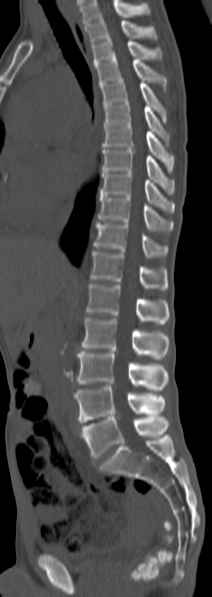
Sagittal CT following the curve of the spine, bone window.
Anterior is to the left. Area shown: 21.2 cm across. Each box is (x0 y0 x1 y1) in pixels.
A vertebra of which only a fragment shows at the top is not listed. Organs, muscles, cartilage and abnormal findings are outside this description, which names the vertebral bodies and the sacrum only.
The vertebral bodies shown are:
- T1: (83 3 100 21)
- T2: (87 23 107 38)
- T3: (93 42 113 59)
- T4: (98 62 119 81)
- T5: (102 82 127 103)
- T6: (106 105 130 125)
- T7: (106 129 131 146)
- T8: (106 150 133 170)
- T9: (104 174 131 194)
- T10: (101 198 130 220)
- T11: (98 225 127 248)
- T12: (92 252 124 279)
- L1: (89 285 119 311)
- L2: (84 318 116 347)
- L3: (78 352 113 383)
- L4: (76 387 114 421)
- L5: (83 418 121 455)
- Sacrum and coccyx: (101 435 198 581)